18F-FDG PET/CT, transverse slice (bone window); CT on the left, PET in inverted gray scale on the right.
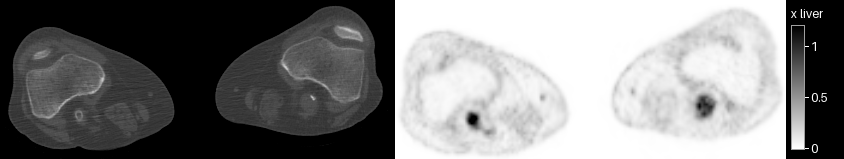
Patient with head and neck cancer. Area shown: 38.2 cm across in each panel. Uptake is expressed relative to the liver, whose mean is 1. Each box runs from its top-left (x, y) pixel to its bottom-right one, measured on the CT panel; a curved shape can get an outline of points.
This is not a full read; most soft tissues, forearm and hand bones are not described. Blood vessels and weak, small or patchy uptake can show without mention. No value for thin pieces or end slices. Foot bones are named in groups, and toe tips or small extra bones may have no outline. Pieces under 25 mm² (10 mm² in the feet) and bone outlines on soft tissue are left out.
Knee region.
[{"structure": "left femur", "location": "(280, 36) to (363, 104)", "uptake": "about 0.1 x liver"}, {"structure": "right femur", "location": "(26, 54) to (105, 120)", "uptake": "about 0.1 x liver"}, {"structure": "left kneecap", "location": "(333, 22) to (363, 41)", "uptake": "about 0.1 x liver"}, {"structure": "right kneecap", "location": "(31, 47) to (50, 59)"}]